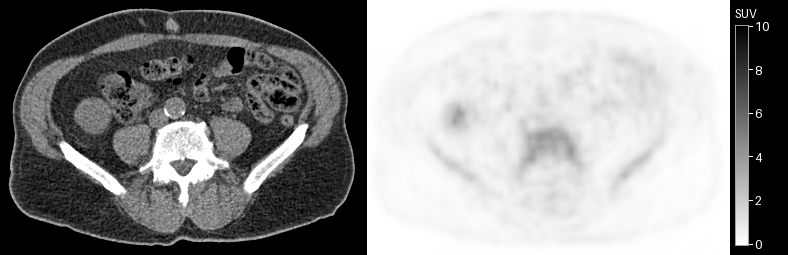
PET/CT with FDG, transverse slice; left: CT; right: PET, darker meaning more uptake.
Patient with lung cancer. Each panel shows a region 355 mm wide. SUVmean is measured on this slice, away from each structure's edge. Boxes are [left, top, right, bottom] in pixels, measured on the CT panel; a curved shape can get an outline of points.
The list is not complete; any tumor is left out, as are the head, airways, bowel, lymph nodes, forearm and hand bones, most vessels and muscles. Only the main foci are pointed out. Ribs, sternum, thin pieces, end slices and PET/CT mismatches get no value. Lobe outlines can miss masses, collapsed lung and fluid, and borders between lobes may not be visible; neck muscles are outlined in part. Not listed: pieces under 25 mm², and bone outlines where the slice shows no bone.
Lower abdomen, at the iliac crests.
Right kidney, [74, 99, 109, 133], mean SUV 2.3. The aorta is at [165, 97, 184, 116], mean SUV 1.3. The IVC is at [148, 109, 167, 127], mean SUV 1.4. Left paraspinal muscles [191, 180, 244, 227]: mean SUV 0.7. Right paraspinal muscles [125, 182, 180, 229]: mean SUV 0.7. The left psoas muscle is at [211, 117, 249, 155], mean SUV 0.7. Right psoas muscle, [113, 125, 150, 162], mean SUV 0.8. Left iliac bone outline 301,123 306,123 307,127 300,144 261,180 254,192 245,192 244,182 251,171 283,145: mean SUV 1.7. The right iliac bone is at outline 62,140 114,177 126,192 116,195 98,179 76,167 62,153 59,145, mean SUV 1.6. Vertebra, [141, 122, 227, 201], mean SUV 2.9.